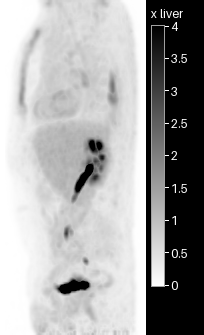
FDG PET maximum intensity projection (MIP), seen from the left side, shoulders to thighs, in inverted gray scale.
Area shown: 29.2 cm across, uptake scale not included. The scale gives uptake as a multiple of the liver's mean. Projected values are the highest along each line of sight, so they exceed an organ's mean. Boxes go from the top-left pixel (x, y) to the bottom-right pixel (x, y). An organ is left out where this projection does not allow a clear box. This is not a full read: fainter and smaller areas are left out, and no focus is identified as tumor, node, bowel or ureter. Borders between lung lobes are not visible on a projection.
From top to bottom:
Liver: (30, 122) to (111, 215); projected value about 1.1 x the liver's mean
Urinary bladder: (49, 277) to (90, 295); peak above 4 times the liver's mean, the top of the scale
Kidney region: (76, 129) to (112, 190); peak above 4 times the liver's mean, the top of the scale
There is a focus of increased uptake at the level of the chest (peak uptake 2.1 times the liver's mean), at (108, 74) to (115, 93). There is a focus of increased uptake at the level of the chest (peak uptake 1.9 times the liver's mean), at (107, 92) to (117, 105).
Further areas of uptake project over the abdomen or pelvis at (63, 227) to (68, 238) and (75, 277) to (85, 281); brightest of these: peak uptake 3.1 times the liver's mean.